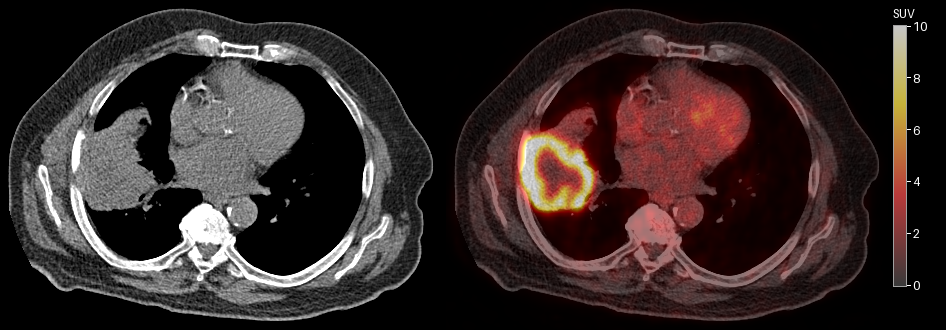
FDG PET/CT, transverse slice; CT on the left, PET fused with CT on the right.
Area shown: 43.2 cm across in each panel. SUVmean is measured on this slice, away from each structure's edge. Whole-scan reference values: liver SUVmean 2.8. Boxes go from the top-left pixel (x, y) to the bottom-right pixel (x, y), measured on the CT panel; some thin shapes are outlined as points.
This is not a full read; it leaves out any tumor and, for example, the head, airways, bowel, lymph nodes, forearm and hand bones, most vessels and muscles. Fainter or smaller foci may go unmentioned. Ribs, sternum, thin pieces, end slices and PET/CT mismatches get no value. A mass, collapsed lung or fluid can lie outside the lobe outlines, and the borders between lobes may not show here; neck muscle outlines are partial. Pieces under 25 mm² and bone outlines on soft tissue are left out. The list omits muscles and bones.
Thoracic level.
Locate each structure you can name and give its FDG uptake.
Liver: (117, 114) to (136, 131). The left lower lobe is at (237, 152) to (364, 275), SUVmean 0.5, well below the liver. Right lower lobe, (90, 188) to (200, 259) and (151, 159) to (173, 182), SUVmean 0.8, well below the liver. Right middle lobe outline (183, 57) (207, 57) (210, 61) (177, 89) (167, 115) (166, 156) (146, 167) (148, 154) (139, 145) (147, 138) (149, 127) (153, 126) (148, 107) (124, 110) (102, 127) (95, 127) (95, 122) (106, 100) (127, 77) (141, 68) (163, 71): SUVmean 0.8, well below the liver. Left upper lobe (255, 62) to (363, 168): SUVmean 0.4, well below the liver. Right upper lobe at (144, 55) to (187, 70). Myocardium (237, 86) to (305, 161): SUVmean 2.8, similar to the liver. Left atrium (183, 137) to (254, 191): SUVmean 2.0, below the liver. Right atrium (169, 88) to (196, 139): SUVmean 2.3, below the liver. The left ventricle is at (232, 100) to (288, 150), SUVmean 3.2, similar to the liver. Right ventricle, (211, 66) to (267, 108), SUVmean 1.8, below the liver. Aorta, (194, 103) to (225, 133) and (228, 197) to (257, 228), SUVmean 2.0, below the liver.
An area of increased uptake lies in the chest, right of the midline, next to the right lower lobe, covering (72, 131) to (149, 213); peak above SUV 10, the top of the scale.